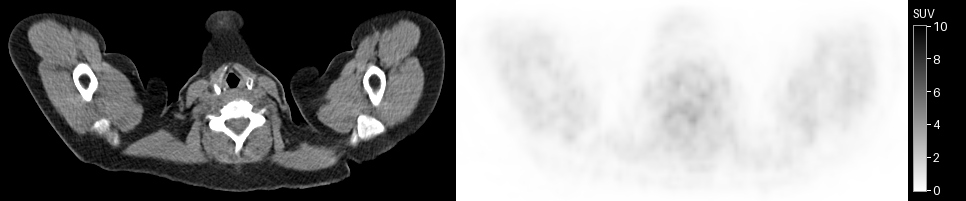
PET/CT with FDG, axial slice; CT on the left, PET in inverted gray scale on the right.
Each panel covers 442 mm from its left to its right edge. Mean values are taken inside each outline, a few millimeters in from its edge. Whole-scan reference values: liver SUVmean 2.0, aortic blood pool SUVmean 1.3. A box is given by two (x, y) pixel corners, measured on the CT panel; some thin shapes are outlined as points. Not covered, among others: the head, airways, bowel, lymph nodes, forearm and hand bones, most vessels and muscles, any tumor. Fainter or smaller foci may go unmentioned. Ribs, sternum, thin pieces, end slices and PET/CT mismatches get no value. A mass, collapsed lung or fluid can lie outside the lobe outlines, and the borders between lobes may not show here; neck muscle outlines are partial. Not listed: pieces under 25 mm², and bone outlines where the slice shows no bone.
The slice passes through the middle of the neck.
Left deep back muscles (part), (245, 132)-(267, 157), SUVmean 1.4. Right deep back muscles (part), (204, 135)-(230, 157), SUVmean 1.3. The left clavicle is at (352, 132)-(357, 141). Left humerus, (364, 66)-(384, 106), SUVmean 0.9. Right humerus (73, 63)-(97, 101): SUVmean 0.7. Left scapula, (358, 115)-(383, 137), SUVmean 0.8. Right scapula: (94, 121)-(107, 131). Cervical vertebrae (parts of two levels) at (228, 101)-(243, 106) and outline (245, 103) (250, 104) (253, 113) (264, 109) (264, 122) (250, 129) (236, 152) (236, 141) (221, 129) (211, 128) (208, 115) (218, 118) (225, 106) (241, 107).